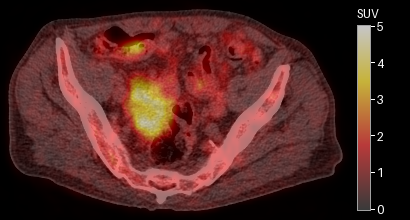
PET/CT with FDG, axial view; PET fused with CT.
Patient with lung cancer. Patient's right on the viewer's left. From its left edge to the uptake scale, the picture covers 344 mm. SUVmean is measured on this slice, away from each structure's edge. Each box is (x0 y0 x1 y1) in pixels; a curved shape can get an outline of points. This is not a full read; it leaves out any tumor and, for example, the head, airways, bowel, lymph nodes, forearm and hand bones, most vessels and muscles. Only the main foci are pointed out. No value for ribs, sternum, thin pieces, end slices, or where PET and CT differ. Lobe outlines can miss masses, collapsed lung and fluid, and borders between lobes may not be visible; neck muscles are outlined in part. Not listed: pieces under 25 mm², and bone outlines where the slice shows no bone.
The slice passes through the pelvis.
| Structure | Location | Uptake |
|---|---|---|
| left iliac artery | (217 90 226 100) | - |
| right iliac artery | (114 75 122 83) | - |
| left iliac vein | (210 99 226 117) | mean SUV 1.4 |
| right iliac vein | (114 85 126 101) | - |
| left gluteus maximus | outline 302,144 307,144 310,149 303,166 216,200 203,198 208,190 256,162 | mean SUV 0.6 |
| right gluteus maximus | outline 28,125 49,132 109,172 118,181 121,192 99,188 37,158 26,134 | mean SUV 0.6 |
| left gluteus medius | outline 308,79 323,99 323,118 318,135 312,140 250,157 254,147 268,133 286,124 302,109 | mean SUV 0.6 |
| right gluteus medius | outline 34,55 39,56 38,84 42,97 75,127 85,139 84,145 33,123 23,115 19,100 20,73 | mean SUV 0.7 |
| left gluteus minimus | outline 297,72 306,75 307,81 295,111 269,131 260,132 287,100 288,84 293,73 | mean SUV 0.6 |
| right gluteus minimus | outline 46,47 52,47 56,84 78,115 76,123 57,106 43,86 40,59 | mean SUV 0.7 |
| left iliopsoas muscle | (227 52 286 109) | mean SUV 0.7 |
| right iliopsoas muscle | (66 39 113 98) | mean SUV 0.7 |
| left iliac bone | outline 280,65 288,65 289,73 276,111 214,180 214,154 238,117 268,88 | mean SUV 1.4 |
| right iliac bone | outline 58,38 69,54 75,78 99,104 115,136 118,156 109,168 87,135 78,111 60,88 | mean SUV 1.4 |
| sacrum | outline 117,137 131,167 140,172 158,169 189,176 205,166 212,156 212,180 189,194 177,192 159,201 154,192 134,188 124,177 118,176 | mean SUV 1.4 |
Further areas of uptake in the abdomen or pelvis: (135 88 162 129); SUV up to 4.7 here.